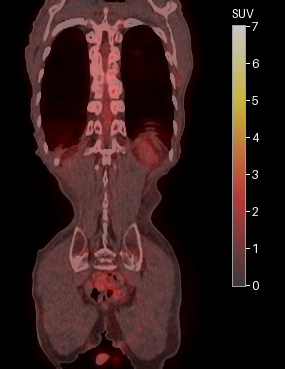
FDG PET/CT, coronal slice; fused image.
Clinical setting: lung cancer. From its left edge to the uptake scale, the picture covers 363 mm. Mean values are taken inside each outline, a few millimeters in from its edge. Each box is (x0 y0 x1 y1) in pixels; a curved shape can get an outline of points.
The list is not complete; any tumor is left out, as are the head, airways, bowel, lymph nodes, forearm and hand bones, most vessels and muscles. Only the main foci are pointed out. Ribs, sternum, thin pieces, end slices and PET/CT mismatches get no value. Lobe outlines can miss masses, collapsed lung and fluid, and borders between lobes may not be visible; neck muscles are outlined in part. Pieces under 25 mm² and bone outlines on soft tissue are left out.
The plane lies in the back part of the trunk.
| Structure | Location | Uptake |
|---|---|---|
| left kidney | (141 146 149 156) | - |
| lower lobe of the left lung | (120 26 172 147) | mean SUV 0.4 |
| lower lobe of the right lung | (40 28 88 147) | mean SUV 0.4 |
| spleen | (150 133 159 147) | - |
| left paraspinal muscles | (108 157 140 248) and (108 9 123 23) | mean SUV 0.7 |
| right paraspinal muscles | (73 157 102 250) and (85 9 102 23) | mean SUV 0.7 |
| left gluteus maximus | (118 242 173 357) | mean SUV 0.7 |
| right gluteus maximus | (38 238 94 351) | mean SUV 0.7 |
| left iliac bone | (123 223 141 271) | mean SUV 0.9 |
| right iliac bone | (70 227 86 265) | mean SUV 0.9 |
| sacrum | (93 240 116 269) and (75 253 87 271) and (120 251 133 269) | mean SUV 1.0 |
| left scapula | outline 149,0 157,7 164,7 168,2 175,4 166,19 174,43 175,63 171,55 173,47 166,21 162,14 154,10 | mean SUV 0.9 |
| right scapula | outline 62,0 63,3 54,13 50,21 48,33 45,38 43,38 46,24 49,20 49,7 59,4 | - |
| vertebrae (parts of 14 levels) | (103 9 106 12) and (103 13 106 23) and (85 21 122 35) and (95 32 100 50) and (108 32 114 51) and (92 52 102 68) and (108 54 114 66) and (92 69 117 85) and (94 84 102 98) and (107 84 119 98) and (92 101 100 115) and (110 101 119 113) and (111 120 119 132) and (94 122 100 132) and outline 97,139 100,140 98,147 101,150 107,150 108,148 110,150 114,139 120,146 123,146 124,153 113,151 109,155 109,164 107,162 103,164 101,162 103,155 100,151 85,153 85,150 91,148 and (95 165 97 169) and (113 165 116 168) and (103 170 106 184) and (103 193 107 207) and (103 210 106 218) and (103 223 105 231) | mean SUV 1.6 |
| right ribs | outline 71,19 83,19 84,21 83,23 74,23 68,27 63,27 52,36 52,32 57,24 70,21 and (86 32 92 42) and (42 49 49 61) and (89 49 91 57) and (38 69 42 81) and (36 94 39 104) and (87 103 89 110) and (38 116 39 126) and (86 122 92 134) and (43 142 46 151) and (54 159 58 164) | - |
| left ribs | (123 19 139 27) and (154 28 166 42) and (115 32 121 42) and (115 47 119 59) and (165 52 171 65) and (170 75 174 89) and (172 97 176 110) and (173 122 176 134) and (119 122 125 136) and (169 148 172 160) | - |